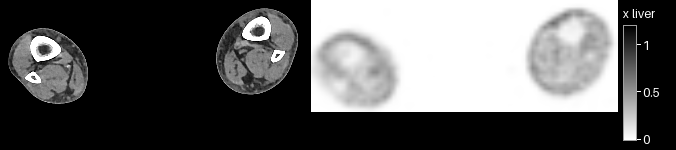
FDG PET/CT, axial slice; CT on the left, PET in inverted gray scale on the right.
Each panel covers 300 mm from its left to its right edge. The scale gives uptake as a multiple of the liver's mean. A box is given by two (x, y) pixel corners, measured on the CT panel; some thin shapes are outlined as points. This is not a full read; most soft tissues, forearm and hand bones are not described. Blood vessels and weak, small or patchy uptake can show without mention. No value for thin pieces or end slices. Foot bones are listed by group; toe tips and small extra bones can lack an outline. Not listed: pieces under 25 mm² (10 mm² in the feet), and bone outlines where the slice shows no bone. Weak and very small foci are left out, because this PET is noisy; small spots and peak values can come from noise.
The slice passes through the lower legs.
| Structure | Location | Uptake |
|---|---|---|
| left fibula | (272, 49)-(285, 62) | - |
| right fibula | (26, 71)-(41, 83) | - |
| left tibia | (243, 15)-(271, 40) | mean uptake 0.1 times the liver's |
| right tibia | (29, 35)-(61, 60) | mean uptake 0.2 times the liver's |